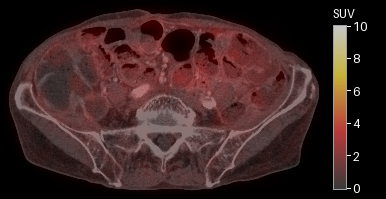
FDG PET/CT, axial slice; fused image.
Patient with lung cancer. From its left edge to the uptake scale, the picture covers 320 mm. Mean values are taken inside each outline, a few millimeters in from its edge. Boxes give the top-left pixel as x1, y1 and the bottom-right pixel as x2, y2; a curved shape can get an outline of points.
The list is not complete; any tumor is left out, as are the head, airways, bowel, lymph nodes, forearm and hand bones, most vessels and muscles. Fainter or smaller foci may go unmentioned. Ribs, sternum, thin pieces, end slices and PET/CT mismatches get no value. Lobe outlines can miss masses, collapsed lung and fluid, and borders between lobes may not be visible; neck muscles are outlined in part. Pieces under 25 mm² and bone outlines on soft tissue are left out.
Pelvis.
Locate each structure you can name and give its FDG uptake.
Left iliac artery at x1=201 y1=97 x2=216 y2=108. Right iliac artery: x1=131 y1=85 x2=149 y2=98. The left iliac vein is at x1=174 y1=89 x2=206 y2=111. Right iliac vein: x1=130 y1=97 x2=143 y2=108. Left deep back muscles, x1=168 y1=159 x2=200 y2=184, SUVmean 0.8. The right deep back muscles are at x1=125 y1=157 x2=156 y2=185, SUVmean 0.8. The left gluteus medius is at outline 305,100 307,108 298,121 281,131 249,161 239,162 244,149 267,126, SUVmean 0.6. Right gluteus medius, outline 30,116 46,120 78,143 89,156 89,164 82,164 54,144 33,124, SUVmean 0.6. Left iliacus outline 285,85 286,95 272,113 247,127 233,127 230,124 231,119 272,102: SUVmean 1.2. The left psoas is at x1=211 y1=82 x2=235 y2=105, SUVmean 1.4. Right iliacus x1=50 y1=108 x2=98 y2=128: SUVmean 1.1. Right psoas, x1=105 y1=83 x2=126 y2=107, SUVmean 1.3. Left ilium, outline 293,66 309,69 306,96 251,136 236,154 232,167 224,171 218,182 210,187 207,185 205,166 228,134 258,125 287,98, SUVmean 0.8. The right ilium is at outline 25,80 32,83 32,93 38,104 60,122 77,131 93,131 100,136 104,147 120,165 118,187 108,184 101,173 94,171 93,160 81,142 50,119 17,107 14,94 19,83, SUVmean 0.8. The sacrum is at x1=101 y1=120 x2=223 y2=165, SUVmean 0.7. Vertebra, x1=137 y1=94 x2=195 y2=122, SUVmean 0.8.